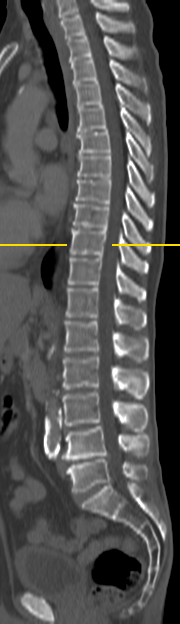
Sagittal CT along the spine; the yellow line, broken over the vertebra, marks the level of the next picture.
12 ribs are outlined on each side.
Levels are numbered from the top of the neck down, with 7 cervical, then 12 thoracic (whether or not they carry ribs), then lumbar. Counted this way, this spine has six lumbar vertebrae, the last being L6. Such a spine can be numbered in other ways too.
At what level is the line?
The line crosses the T11 vertebral body.
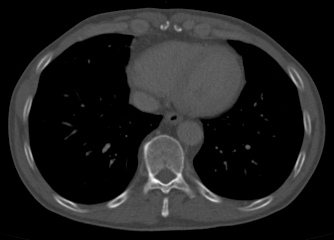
Transverse CT slice, bone window.
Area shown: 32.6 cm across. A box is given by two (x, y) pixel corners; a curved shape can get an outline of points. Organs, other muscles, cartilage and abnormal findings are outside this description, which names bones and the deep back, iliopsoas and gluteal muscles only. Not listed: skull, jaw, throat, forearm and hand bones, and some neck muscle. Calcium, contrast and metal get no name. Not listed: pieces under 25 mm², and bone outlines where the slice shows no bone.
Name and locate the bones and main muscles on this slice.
Part of T10 at (162, 197)-(167, 216). The T11 vertebra is at (143, 136)-(194, 198). Left 7th rib: (287, 67)-(303, 88). Left 8th rib at (304, 111)-(310, 133). The left 9th rib is at (294, 151)-(304, 176). The left 10th rib is at (239, 195)-(272, 210). The left 11th rib is at (186, 171)-(221, 202). Right 7th rib at (37, 54)-(52, 70). Right 8th rib: (24, 95)-(32, 119). Right 9th rib: (24, 141)-(32, 166). The right 10th rib is at (53, 195)-(86, 211). Right 11th rib at (107, 191)-(128, 208). Left deep back muscles at (170, 194)-(224, 217). Right deep back muscles at (116, 194)-(160, 219).